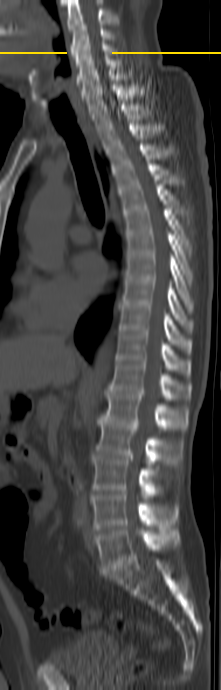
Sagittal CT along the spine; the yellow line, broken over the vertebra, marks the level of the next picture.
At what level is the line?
The line runs through the body of C4.
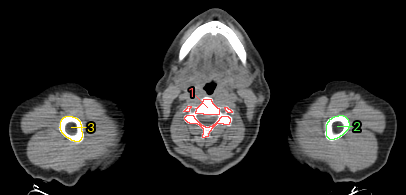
CT, axial slice, soft-tissue window.
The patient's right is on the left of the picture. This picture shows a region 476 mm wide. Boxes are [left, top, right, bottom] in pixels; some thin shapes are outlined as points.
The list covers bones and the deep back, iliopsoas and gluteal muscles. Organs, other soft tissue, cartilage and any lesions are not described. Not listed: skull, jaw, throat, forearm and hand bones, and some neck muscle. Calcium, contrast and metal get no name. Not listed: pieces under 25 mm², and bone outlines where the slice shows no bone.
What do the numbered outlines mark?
1: C4 vertebra
2: left humerus
3: right humerus